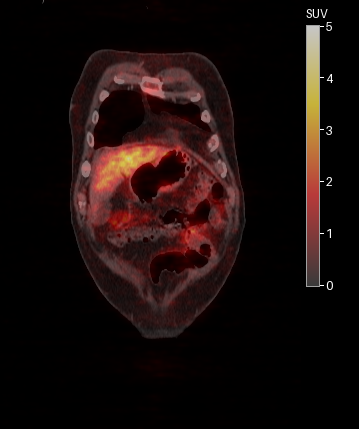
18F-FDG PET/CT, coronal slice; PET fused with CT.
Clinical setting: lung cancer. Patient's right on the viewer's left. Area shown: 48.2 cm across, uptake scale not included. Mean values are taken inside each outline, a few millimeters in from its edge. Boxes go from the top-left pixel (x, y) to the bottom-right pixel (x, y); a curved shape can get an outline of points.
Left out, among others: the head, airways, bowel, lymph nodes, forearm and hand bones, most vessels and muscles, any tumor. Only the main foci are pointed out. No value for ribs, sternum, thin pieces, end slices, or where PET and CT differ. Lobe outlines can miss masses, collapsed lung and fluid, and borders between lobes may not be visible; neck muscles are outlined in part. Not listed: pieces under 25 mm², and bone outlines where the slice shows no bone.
The plane lies in the front part of the trunk.
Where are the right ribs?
At (100, 92) to (107, 100) and (92, 111) to (97, 123) and (87, 133) to (93, 145) and (82, 161) to (89, 175).
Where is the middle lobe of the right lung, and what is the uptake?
At (94, 103) to (142, 145); mean SUV 0.1.
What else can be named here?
Upper lobe of the left lung: outline (164, 105) (166, 107) (195, 107) (200, 121) (207, 128) (196, 125) (177, 113) (166, 110) and (148, 97) to (161, 111)
Liver: outline (134, 146) (164, 146) (169, 149) (165, 153) (143, 162) (131, 173) (123, 173) (122, 171) (123, 179) (114, 187) (108, 198) (100, 200) (97, 204) (95, 218) (92, 220) (89, 185) (95, 169) (94, 157) (96, 152) (123, 150); mean SUV 2.3
Upper lobe of the right lung: (101, 92) to (139, 108)
Left ribs: (190, 94) to (199, 100) and (201, 111) to (208, 121) and (208, 135) to (217, 149) and (223, 163) to (226, 169)
Sternum: (140, 77) to (162, 96)
Gallbladder: (96, 199) to (110, 224); mean SUV 0.8
Stomach with its contents: (129, 150) to (191, 201); mean SUV 0.6